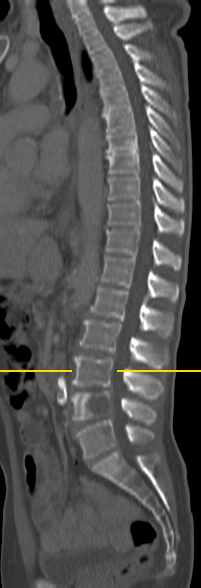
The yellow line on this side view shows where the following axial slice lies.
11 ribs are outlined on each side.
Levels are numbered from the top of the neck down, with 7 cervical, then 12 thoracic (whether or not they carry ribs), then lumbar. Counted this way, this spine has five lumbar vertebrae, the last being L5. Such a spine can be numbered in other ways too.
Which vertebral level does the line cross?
Level: L3.
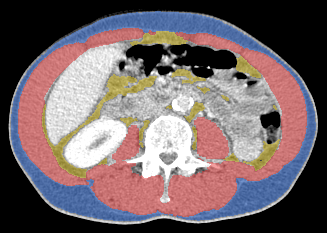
CT, axial slice, soft-tissue window, with three tissues tinted.
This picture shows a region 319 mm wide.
Tissue areas on this L3 slice:
Blue: subcutaneous fat, 90 cm²
Yellow: visceral fat, 34 cm²
Red: skeletal muscle, 154 cm²